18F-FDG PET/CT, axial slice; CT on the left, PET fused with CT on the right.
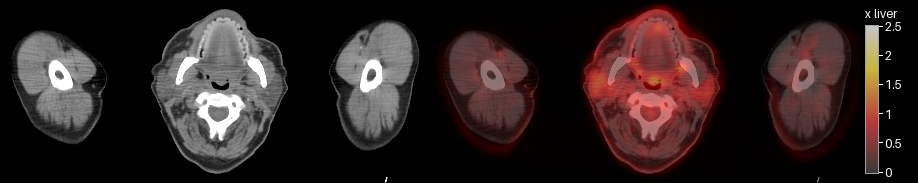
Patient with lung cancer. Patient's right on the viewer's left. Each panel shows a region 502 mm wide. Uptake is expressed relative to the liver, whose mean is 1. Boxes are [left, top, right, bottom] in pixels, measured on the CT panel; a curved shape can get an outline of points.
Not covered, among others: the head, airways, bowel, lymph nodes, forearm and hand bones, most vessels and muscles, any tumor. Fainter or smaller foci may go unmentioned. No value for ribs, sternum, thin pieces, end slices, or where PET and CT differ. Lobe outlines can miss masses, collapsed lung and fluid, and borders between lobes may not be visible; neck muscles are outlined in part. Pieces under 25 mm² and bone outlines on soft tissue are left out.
Level of the upper cervical spine.
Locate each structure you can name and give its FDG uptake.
Anatomy and uptake:
- Left humerus: [360, 60, 381, 91]; mean uptake 0.3 times the liver's
- Right humerus: [49, 60, 72, 89]; mean uptake 0.2 times the liver's
- Cervical vertebra: [196, 93, 244, 139]; mean uptake 0.7 times the liver's